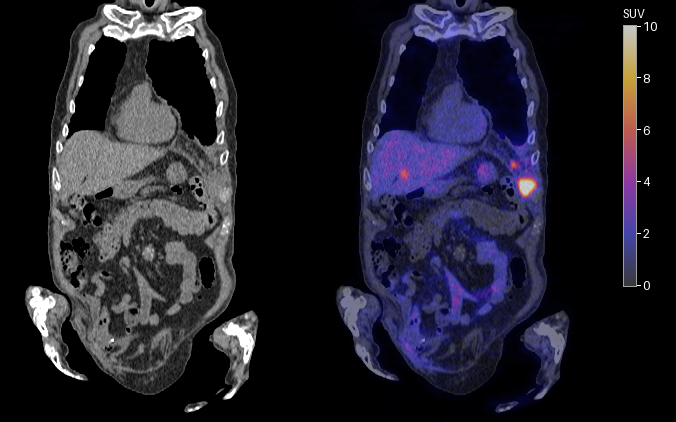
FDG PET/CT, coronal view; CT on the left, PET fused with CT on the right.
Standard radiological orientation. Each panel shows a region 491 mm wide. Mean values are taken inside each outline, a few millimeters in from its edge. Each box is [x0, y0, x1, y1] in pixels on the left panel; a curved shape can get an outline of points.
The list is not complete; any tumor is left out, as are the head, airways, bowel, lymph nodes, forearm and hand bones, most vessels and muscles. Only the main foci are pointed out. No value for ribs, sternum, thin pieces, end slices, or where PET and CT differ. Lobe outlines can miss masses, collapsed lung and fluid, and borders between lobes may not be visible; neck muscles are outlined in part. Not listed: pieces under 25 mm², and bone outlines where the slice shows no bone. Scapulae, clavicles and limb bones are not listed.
The plane lies in the front part of the trunk.
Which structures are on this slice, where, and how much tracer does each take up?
| Structure | Location | Uptake |
|---|---|---|
| gallbladder | [62, 201, 67, 203] | - |
| liver | [58, 129, 163, 200] | SUVmean 2.4 outside the focus |
| right middle lobe | [68, 94, 111, 134] | SUVmean 0.6, well below the liver |
| left upper lobe | [146, 38, 216, 142] | SUVmean 0.5, well below the liver |
| right upper lobe | [77, 38, 125, 97] | SUVmean 0.5, well below the liver |
| stomach | [94, 176, 153, 198] and [166, 163, 186, 183] | SUVmean 2.1, similar to the liver |
| myocardium | [143, 103, 177, 142] | SUVmean 1.5, below the liver |
| left ventricle | [149, 109, 172, 138] | SUVmean 1.9, below the liver |
| right ventricle | [112, 88, 156, 143] | SUVmean 1.4, below the liver |
| aorta | [145, 249, 150, 258] | - |
| pulmonary artery | [136, 83, 149, 91] | - |
| sternum | [127, 23, 163, 37] | - |
| right ribs | [103, 26, 119, 37] and [88, 45, 93, 53] and [79, 77, 81, 85] and [70, 101, 74, 112] and [62, 124, 67, 134] and [56, 141, 61, 151] and [52, 167, 59, 188] | - |
| left ribs | [178, 24, 194, 38] and [203, 51, 207, 57] and [211, 79, 215, 87] and [217, 101, 222, 115] and [217, 131, 224, 142] and [220, 150, 227, 162] | - |
A focus of increased uptake lies in the liver, at [88, 169, 96, 179]; peak SUV 6.3 in this picture.
Further areas of uptake in the abdomen or pelvis: [206, 176, 225, 198] and [199, 161, 207, 168]; brightest of these: peak above SUV 10, the top of the scale.